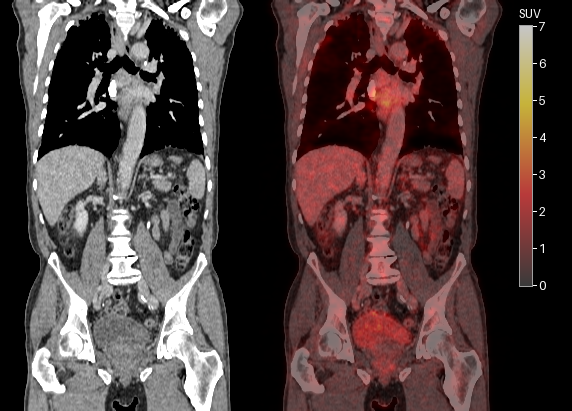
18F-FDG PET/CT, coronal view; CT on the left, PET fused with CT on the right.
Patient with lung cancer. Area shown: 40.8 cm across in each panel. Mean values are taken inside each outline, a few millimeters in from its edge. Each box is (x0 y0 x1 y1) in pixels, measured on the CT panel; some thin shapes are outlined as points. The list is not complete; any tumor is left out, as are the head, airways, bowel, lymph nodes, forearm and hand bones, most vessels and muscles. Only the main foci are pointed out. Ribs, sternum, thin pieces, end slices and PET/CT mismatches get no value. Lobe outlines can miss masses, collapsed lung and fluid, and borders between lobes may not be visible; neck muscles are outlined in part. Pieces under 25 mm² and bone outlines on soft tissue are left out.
The plane lies in the middle of the trunk.
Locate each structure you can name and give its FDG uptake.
Anatomy and uptake:
- Left adrenal: (138 169 147 177)
- Bladder: (94 317 121 344) and (137 327 146 339); SUV up to 2.9 here
- Right kidney: (73 201 88 235); mean SUV 1.7
- Liver: (37 145 102 224); mean SUV 1.7
- Lower lobe of the left lung: (140 79 200 155) and (193 143 203 153) and (190 139 196 144); mean SUV 0.5
- Lower lobe of the right lung: (38 94 119 157) and (86 77 90 85); mean SUV 0.8
- Middle lobe of the right lung: (48 77 86 100); mean SUV 0.4
- Upper lobe of the left lung: (145 19 194 93); mean SUV 0.7
- Upper lobe of the right lung: (52 13 109 78); mean SUV 0.8
- Pancreas: (152 178 170 190); mean SUV 1.1
- Spleen: (185 160 204 198) and (168 154 182 160); mean SUV 1.5
- Stomach with its contents: (146 156 160 164)
- Aorta: (119 105 145 187) and (132 43 149 59); mean SUV 1.3
- Left iliac artery: (152 297 157 303)
- Right iliac artery: (92 285 100 303)
- Left iliac vein: (138 278 156 307); mean SUV 1.1
- Right iliac vein: outline 105,263 108,265 107,273 105,274 107,290 101,297 98,309 95,309 94,304 101,294 101,274
- IVC: (97 169 104 185)
- Portal or splenic vein: (150 175 165 177)
- Pulmonary artery: (144 64 156 72) and (159 75 163 82); mean SUV 1.5
- Left gluteus medius: (198 268 220 344); mean SUV 0.6
- Right gluteus medius: (31 266 56 348); mean SUV 0.6
- Left gluteus minimus: (185 287 204 344); mean SUV 0.7
- Right gluteus minimus: outline 61,285 69,298 69,311 55,342 51,346 46,346 61,309 61,293 59,292; mean SUV 0.7
- Left iliopsoas muscle: outline 138,223 141,223 156,246 169,278 175,280 193,266 189,279 167,301 163,301 154,294 142,273 138,260 138,250 136,249 136,227; mean SUV 0.6
- Right iliopsoas muscle: (61 220 104 299); mean SUV 0.7
- Left iliac bone and acetabulum: outline 199,253 203,253 205,264 196,279 191,283 184,298 184,318 191,333 188,335 186,333 173,335 167,342 172,356 157,357 157,345 164,324 164,317 166,316 164,306 169,298 190,279 197,265; mean SUV 1.0
- Left ischiopubic ramus and ischium: (140 368 151 380); mean SUV 0.9
- Right iliac bone and acetabulum: outline 52,251 55,251 62,277 86,304 86,329 90,338 94,361 78,357 81,343 74,335 64,335 61,331 68,320 70,295 61,278 58,277 56,270 48,262; mean SUV 1.0
- Right ischiopubic ramus and ischium: (98 368 109 384); mean SUV 0.9
- Sacrum: (109 278 137 284)
- Left clavicle: (168 0 189 12)
- Right clavicle: (64 0 78 5)
- Left femur: (166 330 222 410); mean SUV 0.6
- Right femur: (32 347 64 393) and (59 332 82 356); mean SUV 0.5
- Left humerus: (198 0 226 23); mean SUV 0.3
- Right humerus: (36 0 44 7)
- Left scapula: (196 11 215 37) and (181 6 189 18); mean SUV 0.8
- Right scapula: outline 50,0 67,2 69,4 69,12 66,16 65,14 57,16 51,24 41,59 37,65 37,34 40,25 38,13 40,8 and (34 77 36 91); mean SUV 0.7
- Vertebrae (parts of 7 levels): (107 0 135 12) and (139 0 145 1) and (116 13 134 25) and (120 26 130 38) and (113 195 119 198) and (113 210 124 211) and (112 216 129 234) and (108 236 134 254) and (108 257 139 277); mean SUV 1.6
- Right ribs: (96 0 100 3) and (109 11 114 16) and (66 21 72 31) and (54 43 58 52) and (49 62 53 70) and (45 77 49 85) and (43 94 47 102) and (42 109 45 117) and (39 126 42 136) and (33 150 37 162) and (33 178 36 189) and (40 214 42 222)
- Left ribs: outline 147,0 151,4 154,4 157,8 161,9 167,15 167,18 164,18 151,8 145,7 143,4 and (136 11 138 16) and (180 30 187 38) and (191 53 195 61) and (194 68 198 76) and (197 83 200 91) and (198 99 201 108) and (199 116 203 125) and (202 133 206 144) and (205 156 209 168) and (208 180 211 189) and (204 210 207 217)